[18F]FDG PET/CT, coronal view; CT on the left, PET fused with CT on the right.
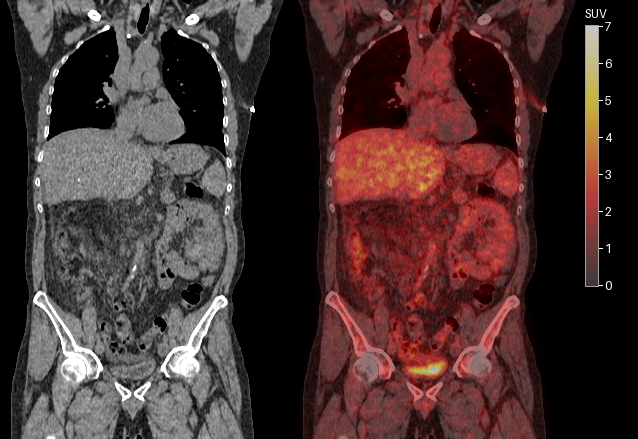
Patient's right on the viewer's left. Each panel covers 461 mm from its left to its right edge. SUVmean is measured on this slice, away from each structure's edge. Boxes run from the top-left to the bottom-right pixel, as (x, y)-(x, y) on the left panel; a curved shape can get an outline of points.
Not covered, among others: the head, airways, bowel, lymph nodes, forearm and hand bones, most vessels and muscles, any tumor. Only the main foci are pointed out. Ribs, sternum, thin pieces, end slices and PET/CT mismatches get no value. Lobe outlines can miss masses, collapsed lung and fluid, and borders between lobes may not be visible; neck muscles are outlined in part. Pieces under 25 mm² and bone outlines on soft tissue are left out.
The plane lies in the middle of the trunk.
Bladder, (110, 358)-(155, 378), peak above the display maximum of SUV 7. Liver, (41, 128)-(152, 203), mean SUV 2.7. The lower lobe of the left lung is at (171, 128)-(224, 153), mean SUV 0.2. Lower lobe of the right lung, (48, 114)-(112, 138), mean SUV 0.6. Middle lobe of the right lung, (50, 92)-(113, 121), mean SUV 0.6. The upper lobe of the left lung is at (161, 28)-(222, 132), mean SUV 0.4. Upper lobe of the right lung (51, 28)-(117, 104): mean SUV 0.5. The pancreas is at (160, 186)-(174, 203), mean SUV 2.0. Spleen (201, 159)-(225, 196): mean SUV 2.3. Stomach with its contents, (151, 144)-(206, 173), mean SUV 2.0. The left lobe of the thyroid is at (149, 0)-(156, 16). Right lobe of the thyroid at (133, 2)-(139, 20). The heart muscle is at outline (162, 101) (174, 103) (183, 120) (183, 134) (175, 140) (149, 140) (143, 134) (144, 129) (151, 135) (169, 135) (176, 130) (176, 124) (170, 111) (164, 106) (160, 106), mean SUV 1.1. Left atrium, (129, 99)-(157, 128), mean SUV 1.3. Right atrium, (118, 111)-(134, 128), mean SUV 1.4. The left ventricle is at (146, 105)-(175, 134), mean SUV 1.3. Aorta, (131, 45)-(157, 78) and (129, 236)-(144, 277), mean SUV 1.8. Left iliac artery at (163, 334)-(167, 340). Right common iliac artery at (121, 278)-(130, 292). Right iliac artery at (95, 332)-(99, 340). The left external iliac or femoral vein is at (158, 340)-(167, 355), mean SUV 1.5. Right external iliac or femoral vein: (95, 341)-(103, 354). The IVC is at (111, 120)-(134, 143) and (118, 238)-(124, 267) and (103, 191)-(113, 200), mean SUV 1.8. The pulmonary artery is at (132, 69)-(157, 89), mean SUV 2.0. The left gluteus medius is at (217, 326)-(228, 352). The right gluteus medius is at (27, 319)-(42, 367), mean SUV 1.0. Left gluteus minimus, (206, 313)-(221, 359), mean SUV 1.0. Right gluteus minimus (39, 308)-(55, 355): mean SUV 0.9. Left iliopsoas muscle, (167, 300)-(211, 346) and (194, 368)-(209, 404), mean SUV 1.0. Right iliopsoas muscle (52, 302)-(94, 348) and (55, 388)-(69, 410): mean SUV 1.1. The left iliac bone and acetabulum are at outline (218, 295) (223, 295) (226, 298) (226, 303) (223, 307) (214, 311) (200, 340) (197, 352) (184, 358) (181, 372) (166, 376) (161, 372) (161, 366) (168, 353) (173, 347) (184, 345) (189, 340) (201, 317) (210, 309) (215, 296), mean SUV 1.7. Left pubis (134, 383)-(148, 400): mean SUV 1.8. Right iliac bone and acetabulum outline (37, 291) (44, 291) (47, 301) (66, 326) (76, 344) (79, 347) (86, 347) (94, 353) (101, 366) (101, 372) (96, 378) (88, 378) (87, 373) (85, 374) (78, 361) (63, 354) (60, 336) (48, 313) (34, 303) (34, 296): mean SUV 1.7. Right pubis, (115, 383)-(130, 400), mean SUV 1.9. The left clavicle is at (185, 15)-(197, 23), mean SUV 1.0. Right clavicle (88, 9)-(99, 20): mean SUV 0.8. Left femur (180, 356)-(199, 378): mean SUV 0.7. Right femur, (60, 356)-(84, 382) and (46, 435)-(55, 438), mean SUV 0.7. Right ribs: (97, 26)-(108, 33) and (76, 41)-(82, 48) and (62, 56)-(67, 63) and (53, 69)-(58, 76) and (49, 86)-(52, 95) and (46, 105)-(50, 113) and (45, 126)-(48, 136) and (38, 150)-(42, 160) and (35, 176)-(38, 185) and (37, 203)-(40, 211). Left ribs: (178, 30)-(188, 37) and (203, 43)-(207, 48) and (217, 62)-(220, 70) and (221, 81)-(225, 87) and (222, 98)-(226, 104) and (223, 116)-(227, 127) and (224, 135)-(227, 143) and (227, 158)-(230, 166) and (228, 184)-(230, 190) and (225, 204)-(228, 213).